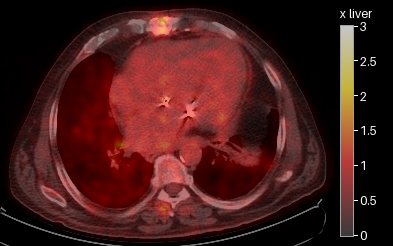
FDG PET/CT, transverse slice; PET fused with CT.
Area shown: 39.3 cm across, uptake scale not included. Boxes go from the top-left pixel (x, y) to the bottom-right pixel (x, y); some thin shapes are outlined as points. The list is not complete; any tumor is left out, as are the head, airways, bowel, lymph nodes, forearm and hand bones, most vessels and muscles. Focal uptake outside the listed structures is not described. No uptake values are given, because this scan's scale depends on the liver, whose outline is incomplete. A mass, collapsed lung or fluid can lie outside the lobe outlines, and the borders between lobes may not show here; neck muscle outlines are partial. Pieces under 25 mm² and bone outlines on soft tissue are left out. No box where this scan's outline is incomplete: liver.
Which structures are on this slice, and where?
Anatomy:
- Left lower lobe: (193, 121) to (277, 199) and (228, 138) to (238, 149)
- Right lower lobe: (61, 136) to (151, 208)
- Right middle lobe: (57, 54) to (119, 154)
- Left upper lobe: (270, 110) to (277, 122)
- Myocardium: outline (212, 39) (226, 40) (237, 46) (245, 64) (245, 79) (237, 104) (229, 116) (220, 124) (204, 125) (198, 120) (215, 114) (221, 108) (234, 82) (236, 62) (228, 48) (219, 45) (208, 47) (196, 56) (186, 76) (159, 85) (158, 83) (191, 50)
- Left atrium: (129, 102) to (196, 150)
- Right atrium: (109, 67) to (151, 114)
- Left ventricle: (159, 46) to (235, 119)
- Right ventricle: (129, 38) to (206, 84)
- Aorta: (179, 142) to (201, 164)
- Left deep back muscles: (178, 200) to (209, 219)
- Right deep back muscles: (142, 202) to (167, 223)
- Left scapula: (280, 172) to (290, 180)
- Right scapula: (41, 187) to (65, 205)
- Sternum: (144, 23) to (168, 33)
- Vertebrae (parts of two levels): (155, 156) to (186, 186) and (179, 189) to (187, 195) and (160, 191) to (166, 195) and (158, 194) to (188, 206)
- Right ribs: (50, 104) to (56, 139) and outline (58, 167) (63, 169) (65, 175) (78, 191) (84, 207) (66, 189) (60, 177)
- Left ribs: (265, 65) to (280, 89) and (277, 119) to (284, 152) and outline (189, 178) (201, 194) (221, 202) (238, 204) (259, 195) (238, 208) (221, 207) (203, 199) (188, 184)